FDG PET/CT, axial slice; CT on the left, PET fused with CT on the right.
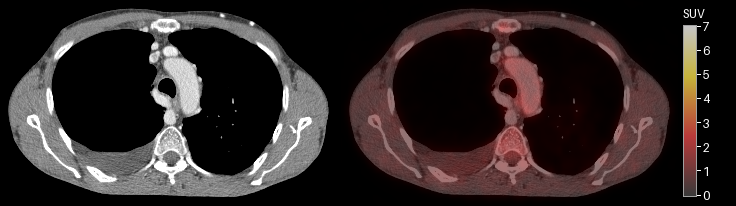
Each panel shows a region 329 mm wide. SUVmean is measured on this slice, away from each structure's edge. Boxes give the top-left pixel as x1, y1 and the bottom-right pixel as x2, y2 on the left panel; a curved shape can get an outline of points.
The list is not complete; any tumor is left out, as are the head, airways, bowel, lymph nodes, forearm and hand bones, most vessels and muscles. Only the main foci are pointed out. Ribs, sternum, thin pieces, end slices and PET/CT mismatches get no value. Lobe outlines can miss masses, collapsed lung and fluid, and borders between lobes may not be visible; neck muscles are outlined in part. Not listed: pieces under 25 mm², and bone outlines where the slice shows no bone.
Chest.
The right lower lobe is at x1=82 y1=134 x2=155 y2=171 and x1=105 y1=99 x2=137 y2=127, SUVmean about 0.5. Left upper lobe x1=169 y1=29 x2=281 y2=175: SUVmean about 0.2. The right upper lobe is at x1=53 y1=31 x2=163 y2=145, SUVmean about 0.1. Aorta x1=169 y1=59 x2=198 y2=114: SUVmean about 1.1. Left deep back muscles x1=178 y1=171 x2=204 y2=188: SUVmean about 0.6. Right deep back muscles x1=136 y1=171 x2=168 y2=188: SUVmean about 0.7. Left scapula at outline 304,117 309,117 310,123 300,131 296,145 281,163 263,175 260,183 254,184 253,182 264,171 272,168 282,159 295,142 296,135 293,130 299,120. Right scapula at outline 30,115 35,115 38,118 48,147 64,164 75,169 78,176 45,148 40,132 27,121. Sternum: x1=152 y1=19 x2=178 y2=31. The vertebrae (parts of two levels) are at x1=155 y1=126 x2=186 y2=156 and x1=176 y1=160 x2=184 y2=164 and x1=155 y1=163 x2=186 y2=176, SUVmean about 1.5. Right ribs at x1=55 y1=42 x2=72 y2=58 and x1=47 y1=88 x2=52 y2=113 and x1=59 y1=128 x2=72 y2=151 and x1=146 y1=156 x2=154 y2=167 and x1=87 y1=166 x2=114 y2=181. The left ribs are at x1=258 y1=43 x2=275 y2=61 and x1=282 y1=88 x2=288 y2=108 and x1=273 y1=123 x2=281 y2=141 and x1=250 y1=152 x2=266 y2=173 and x1=186 y1=153 x2=205 y2=173.